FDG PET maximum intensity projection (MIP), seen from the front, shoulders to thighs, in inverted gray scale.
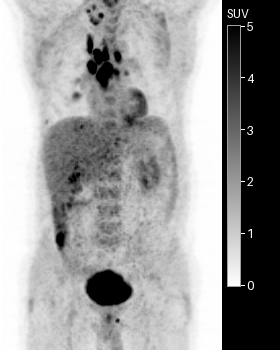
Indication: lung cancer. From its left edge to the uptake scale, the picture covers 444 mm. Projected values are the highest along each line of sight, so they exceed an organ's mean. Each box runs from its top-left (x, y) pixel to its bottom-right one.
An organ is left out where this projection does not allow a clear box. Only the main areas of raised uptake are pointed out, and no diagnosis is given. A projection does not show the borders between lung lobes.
Heart, (84, 73) to (152, 128), peak over SUV 5, where the scale ends. Left kidney (130, 158) to (165, 201): peak SUV 4.4 in this picture. Right kidney (58, 161) to (90, 201): peak over SUV 5, where the scale ends. Urinary bladder, (84, 269) to (133, 306), peak over SUV 5, where the scale ends.
Increased uptake in the chest covers (86, 34) to (120, 82) (peak over SUV 5, where the scale ends). A focus of increased uptake lies in the lower neck or upper chest, right of the midline, at (97, 11) to (104, 20); peak over SUV 5, where the scale ends. A focus of increased uptake lies in the chest, right of the midline, at (89, 16) to (100, 26); peak over SUV 5, where the scale ends. Focal uptake in the lower neck, near the midline, at (102, 0) to (118, 8): peak SUV 4.4 in this picture.
Further increased uptake at (55, 229) to (66, 248) (peak over SUV 5, where the scale ends) lies outside the named organs, though on this projection it may overlap them.